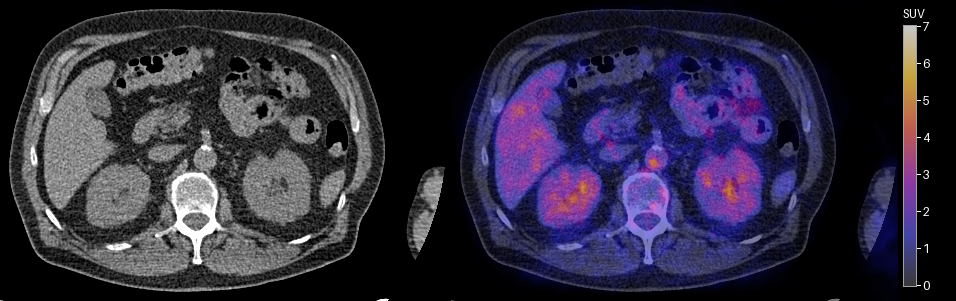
[18F]FDG PET/CT, axial slice; CT on the left, PET fused with CT on the right.
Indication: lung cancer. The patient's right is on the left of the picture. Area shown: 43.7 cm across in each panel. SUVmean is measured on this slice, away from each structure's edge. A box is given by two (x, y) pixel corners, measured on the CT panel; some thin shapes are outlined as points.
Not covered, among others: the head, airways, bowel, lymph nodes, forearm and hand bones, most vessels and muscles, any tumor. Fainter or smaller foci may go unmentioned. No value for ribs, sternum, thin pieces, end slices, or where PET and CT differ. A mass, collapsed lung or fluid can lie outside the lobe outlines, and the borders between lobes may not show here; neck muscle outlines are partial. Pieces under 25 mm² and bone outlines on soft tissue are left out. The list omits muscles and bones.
Abdomen.
Structures:
- Gallbladder: (86, 86)-(111, 116); mean SUV 1.8, below the liver
- Left kidney: (243, 150)-(311, 221); mean SUV 2.5, similar to the liver
- Right kidney: (86, 163)-(149, 226); mean SUV 2.9, above the liver
- Liver: (44, 60)-(114, 209); mean SUV 2.5
- Pancreas: (156, 103)-(186, 132); mean SUV 1.2, below the liver
- Spleen: (320, 171)-(345, 205); mean SUV 1.4, below the liver
- Aorta: (193, 146)-(217, 169); mean SUV 2.7, similar to the liver
- IVC: (149, 145)-(177, 161); mean SUV 1.7, below the liver
- Portal or splenic vein: (179, 114)-(188, 122)
On PET there is increased uptake at (273, 181)-(281, 198), in or next to the left kidney (SUV up to 5.2 here). On PET there is increased uptake at (118, 194)-(125, 201) and (128, 182)-(135, 193), in or next to the right kidney (highest among them: SUV up to 5.2 here).